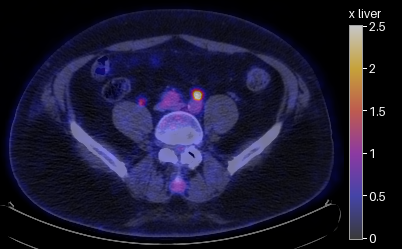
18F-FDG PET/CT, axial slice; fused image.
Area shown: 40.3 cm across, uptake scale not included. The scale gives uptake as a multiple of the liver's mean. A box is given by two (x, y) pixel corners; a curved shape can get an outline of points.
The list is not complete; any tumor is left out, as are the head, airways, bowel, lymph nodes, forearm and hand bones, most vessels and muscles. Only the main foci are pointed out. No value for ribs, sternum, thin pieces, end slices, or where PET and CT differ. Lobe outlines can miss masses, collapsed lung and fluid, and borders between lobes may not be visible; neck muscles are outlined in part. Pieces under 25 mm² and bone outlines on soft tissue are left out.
Level of the iliac crests.
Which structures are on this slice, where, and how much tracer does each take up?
Left common iliac artery at (188, 98)-(200, 111). Right common iliac artery: (162, 92)-(178, 104). The left common iliac vein is at (168, 103)-(182, 110). Right common iliac vein: (154, 102)-(166, 111). Left deep back muscles, (185, 161)-(226, 201), mean uptake 0.3 times the liver's. The right deep back muscles are at (128, 161)-(172, 200), mean uptake 0.3 times the liver's. Right gluteus medius: outline (77, 146) (96, 157) (107, 171) (105, 173) (100, 172) (86, 163) (78, 155) (75, 148). The left psoas is at (204, 96)-(235, 133), mean uptake 0.2 times the liver's. Right psoas (114, 103)-(151, 141): mean uptake 0.3 times the liver's. The left ilium is at outline (275, 125) (279, 125) (276, 136) (258, 154) (234, 172) (230, 172) (229, 162), mean uptake 0.3 times the liver's. The right ilium is at outline (72, 123) (121, 162) (126, 175) (120, 176) (78, 140) (72, 132), mean uptake 0.4 times the liver's. Vertebrae (parts of two levels) (155, 112)-(201, 144) and (188, 147)-(199, 166) and (159, 149)-(168, 159) and (162, 152)-(176, 163) and (181, 153)-(193, 166): mean uptake 0.6 times the liver's.
Further areas of uptake in the abdomen or pelvis: (193, 91)-(201, 99); peak above 2.5 times the liver's mean, the top of the scale.